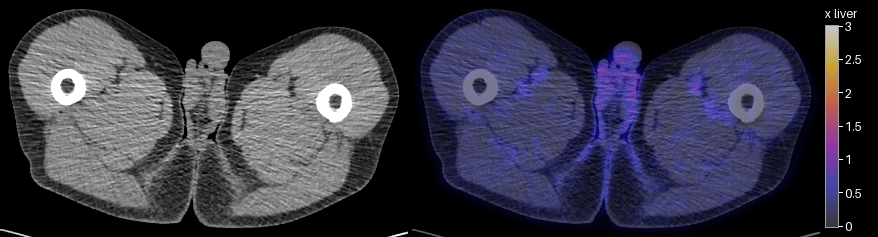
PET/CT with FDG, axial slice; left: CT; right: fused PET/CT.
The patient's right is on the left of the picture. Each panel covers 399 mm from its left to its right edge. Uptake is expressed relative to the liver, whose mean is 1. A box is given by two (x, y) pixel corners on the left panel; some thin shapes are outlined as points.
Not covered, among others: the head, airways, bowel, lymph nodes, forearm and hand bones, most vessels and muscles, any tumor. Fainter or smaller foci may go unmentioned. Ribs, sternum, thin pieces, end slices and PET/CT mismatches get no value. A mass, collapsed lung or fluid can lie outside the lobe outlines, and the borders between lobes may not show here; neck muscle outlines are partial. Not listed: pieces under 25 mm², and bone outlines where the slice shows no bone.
Level of the upper thighs, below the pelvic bones.
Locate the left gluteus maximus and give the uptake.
Outline (332, 139) (344, 142) (347, 163) (341, 177) (330, 187) (284, 209) (246, 212) (245, 204) (251, 196) (296, 178) (303, 168) (319, 157); mean uptake 0.3 times the liver's.
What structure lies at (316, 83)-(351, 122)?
Left femur, mean uptake 0.2 times the liver's.
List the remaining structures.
Right femur: (51, 68)-(85, 105); mean uptake 0.2 times the liver's
Right gluteus maximus: (48, 124)-(141, 203); mean uptake 0.3 times the liver's